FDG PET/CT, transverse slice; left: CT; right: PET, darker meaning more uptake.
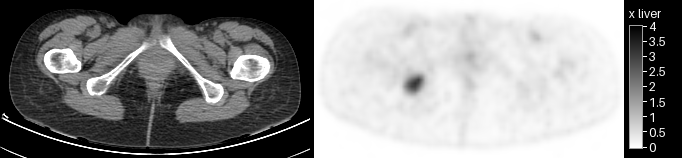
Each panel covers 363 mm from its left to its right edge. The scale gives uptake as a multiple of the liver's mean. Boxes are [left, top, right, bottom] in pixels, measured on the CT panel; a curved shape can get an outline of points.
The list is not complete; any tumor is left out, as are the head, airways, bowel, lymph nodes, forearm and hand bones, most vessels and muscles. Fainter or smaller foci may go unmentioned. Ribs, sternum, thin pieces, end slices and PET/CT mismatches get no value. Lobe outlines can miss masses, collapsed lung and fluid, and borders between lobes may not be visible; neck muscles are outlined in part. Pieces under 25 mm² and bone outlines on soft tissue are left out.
Pelvis.
The left gluteus maximus is at [178, 92, 247, 122], mean uptake 0.2 times the liver's. Right gluteus maximus [62, 88, 122, 118]: mean uptake 0.4 times the liver's. Left iliopsoas: [230, 47, 240, 57]. Right iliopsoas: [72, 44, 79, 50]. The left ischium and pubic bone are at outline 164,38 171,41 201,77 221,86 223,93 217,101 210,103 206,100 198,82 160,44 160,40, mean uptake 0.5 times the liver's. Right inferior pubic (ischiopubic) ramus and ischium: outline 144,43 149,45 113,77 103,93 89,93 88,80 110,72. Left femur [231, 54, 269, 81]: mean uptake 0.5 times the liver's. Right femur, [44, 48, 80, 73], mean uptake 0.5 times the liver's.
A focus of increased uptake lies in the right ischium, at [93, 76, 108, 91]; peak uptake 3.2 times the liver's mean.